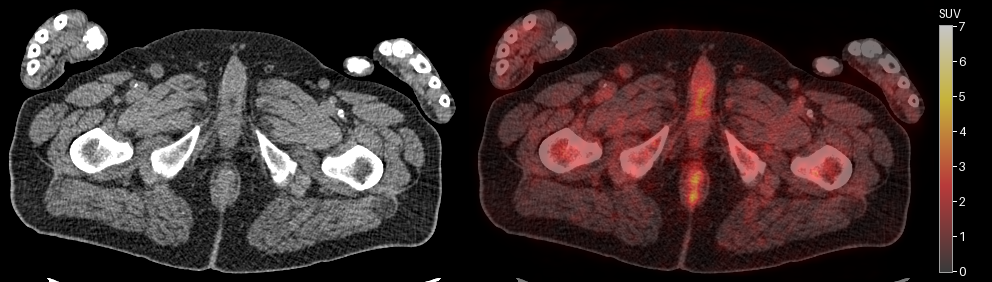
18F-FDG PET/CT, axial view; left: CT; right: fused PET/CT.
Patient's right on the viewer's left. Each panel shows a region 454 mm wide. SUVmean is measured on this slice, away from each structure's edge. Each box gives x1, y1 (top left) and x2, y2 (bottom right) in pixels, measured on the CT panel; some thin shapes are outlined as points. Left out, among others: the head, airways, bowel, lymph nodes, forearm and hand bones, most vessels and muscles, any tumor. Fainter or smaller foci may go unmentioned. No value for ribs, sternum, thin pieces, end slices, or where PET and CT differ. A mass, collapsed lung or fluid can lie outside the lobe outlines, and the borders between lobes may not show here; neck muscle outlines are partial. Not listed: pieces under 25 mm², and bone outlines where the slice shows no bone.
Pelvis.
Left gluteus maximus x1=251 y1=198 x2=385 y2=248: SUVmean 0.7. The right gluteus maximus is at x1=52 y1=181 x2=190 y2=242, SUVmean 0.6. Left inferior pubic (ischiopubic) ramus and ischium x1=256 y1=129 x2=296 y2=183: SUVmean 2.0. Right inferior pubic (ischiopubic) ramus and ischium x1=151 y1=126 x2=199 y2=177: SUVmean 1.9. The left femur is at x1=322 y1=145 x2=382 y2=190, SUVmean 1.7. The right femur is at x1=70 y1=128 x2=131 y2=173, SUVmean 1.7.